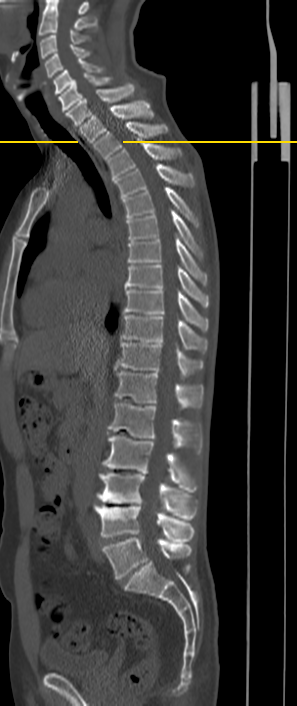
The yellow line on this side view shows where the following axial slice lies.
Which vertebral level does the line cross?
The slice is at T2.
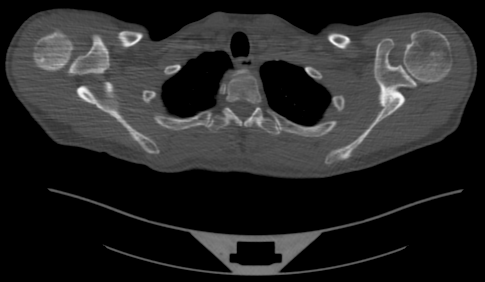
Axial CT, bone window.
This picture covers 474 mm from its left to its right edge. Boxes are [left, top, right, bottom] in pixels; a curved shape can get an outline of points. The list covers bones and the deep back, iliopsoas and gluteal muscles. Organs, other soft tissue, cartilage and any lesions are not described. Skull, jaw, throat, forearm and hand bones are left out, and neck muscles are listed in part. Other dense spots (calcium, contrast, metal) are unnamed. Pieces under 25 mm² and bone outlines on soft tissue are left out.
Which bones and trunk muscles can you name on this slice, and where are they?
[{"structure": "part of T1", "location": "[232, 68, 247, 75]"}, {"structure": "T2 vertebra", "location": "[226, 75, 260, 103]"}, {"structure": "part of T3", "location": "[244, 107, 279, 134] and [209, 108, 242, 131]"}, {"structure": "left 1st rib", "location": "[306, 67, 322, 78]"}, {"structure": "left 2nd rib", "location": "[334, 96, 344, 109]"}, {"structure": "left 3rd rib", "location": "outline 267,111 305,129 329,121 336,121 336,124 322,135 301,135 281,130"}, {"structure": "right 1st rib", "location": "[164, 64, 179, 74]"}, {"structure": "right 2nd rib", "location": "[143, 90, 154, 101] and [220, 85, 225, 92]"}, {"structure": "right 3rd rib", "location": "[154, 112, 212, 129]"}, {"structure": "left clavicle", "location": "[328, 33, 350, 49]"}, {"structure": "right clavicle", "location": "[116, 31, 142, 47]"}, {"structure": "left humerus", "location": "[403, 29, 451, 82]"}, {"structure": "right humerus", "location": "[32, 28, 75, 73]"}, {"structure": "left scapula", "location": "outline 386,38 393,42 388,53 389,62 394,66 401,64 417,85 402,90 404,103 383,119 358,148 348,156 328,163 329,152 354,140 378,111 380,87 374,77 374,63 377,46"}, {"structure": "right scapula", "location": "outline 93,33 107,44 109,65 102,79 116,91 113,93 118,98 115,98 119,103 118,111 130,125 153,140 158,150 156,153 123,138 110,116 76,94 76,89 84,84 100,90 100,82 91,75 67,74 73,59 90,49"}, {"structure": "left deep back muscles", "location": "[248, 129, 277, 154]"}, {"structure": "right deep back muscles", "location": "[206, 127, 237, 154]"}]